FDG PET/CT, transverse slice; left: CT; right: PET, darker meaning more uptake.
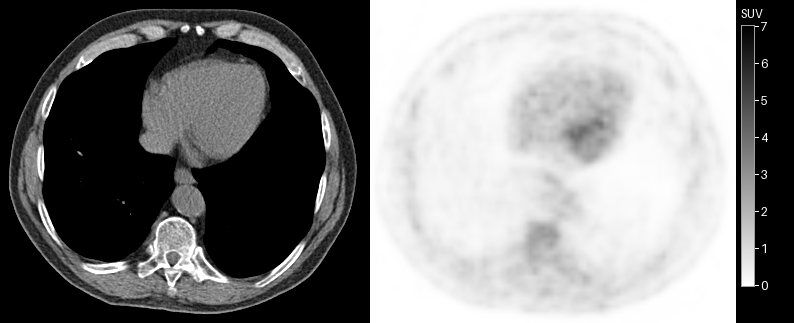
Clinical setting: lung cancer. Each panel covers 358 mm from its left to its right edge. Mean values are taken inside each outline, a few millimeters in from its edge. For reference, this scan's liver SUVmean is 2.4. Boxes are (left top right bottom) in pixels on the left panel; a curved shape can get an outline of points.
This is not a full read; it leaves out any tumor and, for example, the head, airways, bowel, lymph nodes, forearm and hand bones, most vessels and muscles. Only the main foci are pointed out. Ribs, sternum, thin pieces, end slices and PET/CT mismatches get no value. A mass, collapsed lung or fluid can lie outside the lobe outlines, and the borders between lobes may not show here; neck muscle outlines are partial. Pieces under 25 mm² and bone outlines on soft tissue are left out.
Thoracic level.
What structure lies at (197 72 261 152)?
Left ventricle, SUVmean 2.3, similar to the liver.
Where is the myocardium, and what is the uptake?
Outline 245,64 256,65 267,78 268,104 264,120 239,154 227,160 214,160 205,152 219,152 233,145 245,134 257,114 262,101 260,78 254,72 245,71 230,82 216,111 200,127 196,144 189,135 189,125 218,82 238,65; SUVmean 1.6, below the liver.
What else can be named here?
Right lower lobe: (43 105 173 260); SUVmean 0.4, well below the liver
Right ventricle: (160 59 239 126); SUVmean 1.4, below the liver
Left ribs: (295 74 304 84) and (322 113 330 149) and (315 175 325 212) and outline 300,244 302,244 301,251 281,274 272,278 265,285 255,286 257,282 267,278 272,270 284,262 and outline 198,247 204,259 224,276 227,282 206,277 193,257
Right ribs: (77 56 88 69) and (41 89 54 118) and (38 147 43 180) and (38 202 60 245) and (84 262 125 272)
Vertebrae (parts of two levels): (138 218 202 280) and (165 270 180 285); SUVmean 2.1
Right atrium: (141 90 185 148); SUVmean 1.5, below the liver
Inferior vena cava: (140 132 171 154)
Aorta: (172 184 205 215); SUVmean 1.2, below the liver
Left lower lobe: (194 133 324 277); SUVmean 0.3, well below the liver
Left deep back muscles: (178 276 233 301); SUVmean 1.0
Right deep back muscles: (105 273 165 294); SUVmean 0.9
Right middle lobe: (51 39 173 114); SUVmean 0.2, well below the liver
Left upper lobe: outline 218,39 262,48 276,56 316,102 321,132 288,134 245,149 272,111 271,84 265,67 256,58 228,47 209,49; SUVmean 0.3, well below the liver